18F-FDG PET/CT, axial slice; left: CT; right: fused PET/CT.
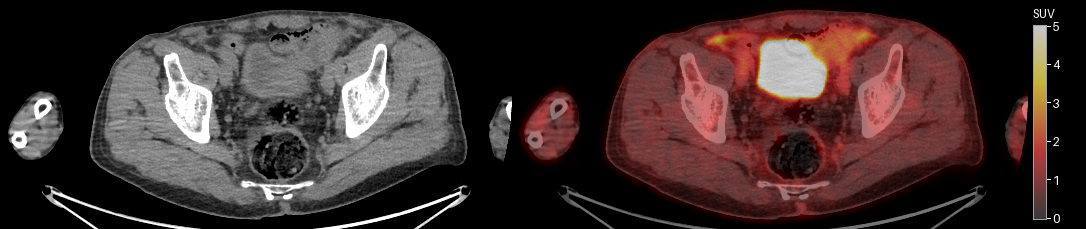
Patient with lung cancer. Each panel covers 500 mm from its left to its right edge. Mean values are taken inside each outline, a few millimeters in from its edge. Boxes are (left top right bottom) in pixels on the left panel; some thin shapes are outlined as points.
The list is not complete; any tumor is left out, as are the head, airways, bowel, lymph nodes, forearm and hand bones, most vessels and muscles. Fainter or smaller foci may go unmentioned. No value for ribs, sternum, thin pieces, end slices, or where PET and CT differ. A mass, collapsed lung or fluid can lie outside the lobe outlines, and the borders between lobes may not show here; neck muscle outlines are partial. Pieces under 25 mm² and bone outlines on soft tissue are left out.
Pelvis.
On this slice:
- Urinary bladder: (243 45 306 95); peak above SUV 5, the top of the scale
- Left external iliac artery: (325 60 332 69)
- Right external iliac artery: (216 50 231 63)
- Left external iliac vein: (320 69 333 92)
- Right external iliac vein: (218 64 231 85)
- Left gluteus maximus: outline 442,114 448,133 436,149 387,166 339,193 330,196 309,193 333,168 372,144; SUVmean 0.7
- Right gluteus maximus: outline 111,127 215,164 248,193 248,198 226,200 143,173 112,152 108,142; SUVmean 0.8
- Left gluteus medius: (404 46 442 123); SUVmean 0.8
- Right gluteus medius: (108 67 145 137); SUVmean 0.8
- Left gluteus minimus: (377 46 408 128); SUVmean 0.9
- Right gluteus minimus: (138 60 177 131); SUVmean 0.8
- Left iliopsoas: outline 384,28 391,36 374,47 366,67 348,80 338,80 333,72 334,63; SUVmean 0.8
- Right iliopsoas: (156 42 215 88); SUVmean 0.8
- Left ilium and acetabulum: (342 44 388 137); SUVmean 1.2
- Right ilium and acetabulum: (164 54 211 142); SUVmean 1.2
- Sacrum: outline 245,181 256,185 295,185 307,181 311,184 293,189 288,198 285,198 283,193 274,192 269,199 260,186 243,186 242,182